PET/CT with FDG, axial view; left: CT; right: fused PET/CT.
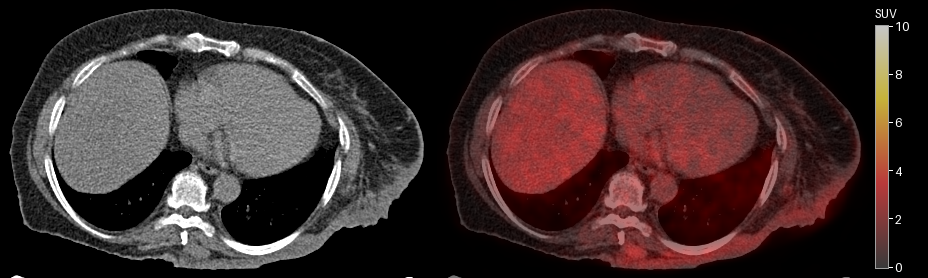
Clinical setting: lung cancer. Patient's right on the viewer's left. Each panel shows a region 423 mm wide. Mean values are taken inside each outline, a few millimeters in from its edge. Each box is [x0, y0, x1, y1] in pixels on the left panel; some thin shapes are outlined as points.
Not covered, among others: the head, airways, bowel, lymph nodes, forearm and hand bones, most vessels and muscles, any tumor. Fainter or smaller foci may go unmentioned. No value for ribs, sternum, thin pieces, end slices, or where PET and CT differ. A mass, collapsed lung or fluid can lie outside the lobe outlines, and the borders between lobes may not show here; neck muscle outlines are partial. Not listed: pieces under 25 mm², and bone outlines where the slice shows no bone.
Level of the lung bases and upper abdomen.
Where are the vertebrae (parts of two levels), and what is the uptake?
At [171, 175, 204, 211] and [154, 214, 213, 236] and [180, 231, 186, 244]; SUVmean 2.0.
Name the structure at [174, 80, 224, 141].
Right atrium, SUVmean 2.0, below the liver.
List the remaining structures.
Aorta: [213, 174, 241, 202]; SUVmean 2.0, below the liver
Myocardium: outline 263,97 298,97 315,108 321,125 316,144 303,159 272,173 251,173 240,165 240,160 269,162 278,159 301,145 311,128 309,111 282,105 240,122 228,131 228,117; SUVmean 1.8, below the liver
Right ventricle: [208, 66, 296, 118]; SUVmean 1.8, below the liver
Left lower lobe: [222, 165, 323, 245]; SUVmean 1.4, below the liver
Left upper lobe: [305, 149, 335, 190]
Left ventricle: [230, 106, 310, 161]; SUVmean 2.1, below the liver
Left deep back muscles: [190, 229, 222, 253]; SUVmean 1.8
Right lower lobe: [56, 151, 190, 230]; SUVmean 1.0, well below the liver
Left atrium: [205, 137, 238, 159]
Right middle lobe: [137, 53, 176, 76]
Sternum: [197, 35, 234, 54]
Right ribs: [73, 60, 101, 85] and [50, 99, 64, 133] and outline 46,159 52,163 59,190 75,215 88,228 110,238 97,235 83,227 63,207 48,178
Liver: [54, 62, 169, 191] and [139, 51, 166, 52]; SUVmean 2.7
Inferior vena cava: [183, 139, 199, 144]
Right deep back muscles: [142, 226, 178, 244]; SUVmean 1.3
Left ribs: [296, 75, 324, 105] and [339, 120, 349, 151] and [324, 163, 339, 205] and outline 294,234 296,235 289,242 266,253 237,250 222,238 245,246 266,246